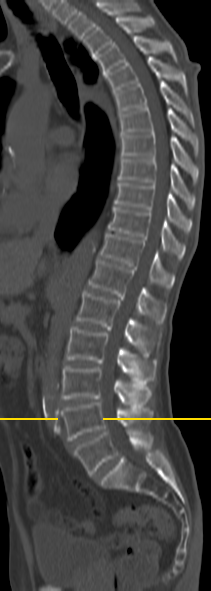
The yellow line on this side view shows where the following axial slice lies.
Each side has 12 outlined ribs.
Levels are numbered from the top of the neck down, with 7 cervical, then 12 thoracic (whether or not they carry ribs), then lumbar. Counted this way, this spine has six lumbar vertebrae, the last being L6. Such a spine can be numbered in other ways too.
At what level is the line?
The line runs through the body of L5.
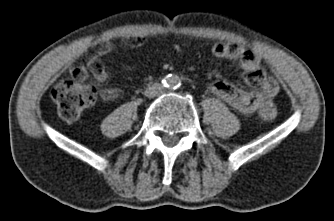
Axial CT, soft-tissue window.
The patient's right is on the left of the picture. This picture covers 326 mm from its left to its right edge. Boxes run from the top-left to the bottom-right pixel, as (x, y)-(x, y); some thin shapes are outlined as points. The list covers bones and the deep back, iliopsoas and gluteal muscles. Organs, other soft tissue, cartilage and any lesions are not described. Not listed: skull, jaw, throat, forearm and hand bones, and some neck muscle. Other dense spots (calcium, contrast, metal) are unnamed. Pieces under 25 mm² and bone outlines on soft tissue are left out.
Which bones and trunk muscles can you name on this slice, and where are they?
L5 vertebra: outline (170, 93) (192, 97) (198, 126) (206, 143) (194, 140) (189, 149) (177, 153) (170, 168) (170, 181) (164, 183) (165, 157) (158, 147) (148, 153) (149, 143) (124, 145) (139, 132) (151, 104). The left ilium is at outline (297, 110) (300, 110) (300, 121) (290, 132) (268, 144) (261, 152) (254, 153) (235, 170) (231, 169) (228, 157) (234, 151) (266, 136). The right ilium is at outline (42, 122) (103, 157) (107, 161) (106, 167) (97, 169) (75, 153) (57, 146) (43, 129). The left deep back muscles are at (176, 153)-(227, 200). Right deep back muscles at (108, 153)-(161, 198). The left psoas is at (202, 99)-(236, 136). Right psoas at (102, 101)-(138, 136).